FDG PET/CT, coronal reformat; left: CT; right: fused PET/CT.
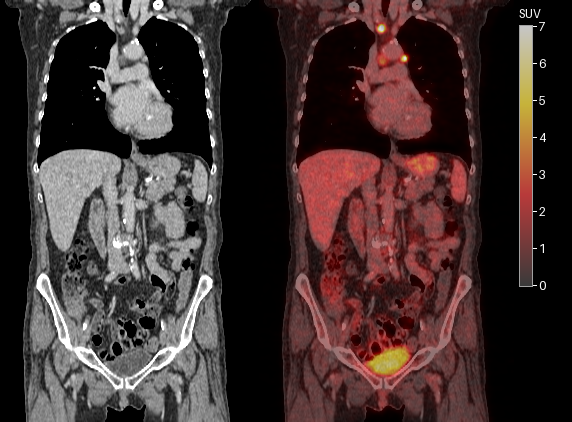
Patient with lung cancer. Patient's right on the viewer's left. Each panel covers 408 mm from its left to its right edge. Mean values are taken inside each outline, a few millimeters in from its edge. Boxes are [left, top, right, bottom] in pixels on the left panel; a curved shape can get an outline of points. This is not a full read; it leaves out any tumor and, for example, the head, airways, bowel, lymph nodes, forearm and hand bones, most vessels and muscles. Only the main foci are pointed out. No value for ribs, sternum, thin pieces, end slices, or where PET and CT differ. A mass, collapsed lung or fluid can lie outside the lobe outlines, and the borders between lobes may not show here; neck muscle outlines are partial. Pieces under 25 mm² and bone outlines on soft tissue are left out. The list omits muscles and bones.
The plane lies in the middle of the trunk.
Urinary bladder, [106, 349, 150, 376], peak SUV 6.0 in this picture. Liver [39, 148, 103, 250] and [112, 156, 120, 173]: SUVmean 2.0. Left lower lobe, [139, 103, 211, 164], SUVmean 0.2, well below the liver. Right lower lobe [37, 98, 129, 162]: SUVmean 0.2, well below the liver. The right middle lobe is at [46, 83, 104, 113], SUVmean 0.4, well below the liver. Left upper lobe, [138, 17, 205, 121], SUVmean 0.3, well below the liver. Right upper lobe [48, 21, 113, 85]: SUVmean 0.2, well below the liver. Pancreas [145, 178, 174, 202]: SUVmean 1.3, below the liver. Spleen, [192, 159, 207, 202], SUVmean 2.1, similar to the liver. The stomach is at [136, 154, 179, 177], SUVmean 2.6, above the liver. The left thyroid lobe is at [129, 0, 140, 20], SUVmean 1.0, below the liver. Right thyroid lobe: [113, 0, 121, 8]. The myocardium is at [136, 99, 175, 138], SUVmean 1.2, below the liver. Left atrium, [111, 86, 150, 127], SUVmean 1.4, below the liver. Right atrium at [111, 111, 119, 128]. The left ventricle is at [138, 103, 162, 128], SUVmean 1.4, below the liver. Aorta, [122, 191, 134, 232] and [123, 45, 141, 59], SUVmean 1.5, below the liver. Left common iliac artery at [130, 259, 139, 277]. The left external iliac artery is at [161, 321, 165, 331]. Right iliac artery: [105, 270, 118, 280]. Right external iliac artery: [83, 319, 87, 329]. Left common iliac vein: [119, 261, 127, 271]. Left external iliac or femoral vein at [159, 330, 165, 344]. The right external iliac vein is at [84, 326, 89, 340]. The right common iliac vein is at [108, 263, 119, 269]. Inferior vena cava, [102, 152, 122, 260], SUVmean 1.3, below the liver. The portal and splenic vein is at [145, 180, 151, 185]. Pulmonary artery [112, 64, 146, 82]: SUVmean 1.4, below the liver.
Focal uptake in the chest, near the midline, at [117, 23, 127, 33]: peak above SUV 7, the top of the scale. There is a focus of increased uptake in the chest, left of the midline, next to the left upper lobe and the aorta (peak above SUV 7, the top of the scale), at [141, 54, 148, 61]. There is a focus of increased uptake in the chest, near the midline, next to the aorta (peak SUV 3.6 in this picture), at [119, 56, 126, 65].